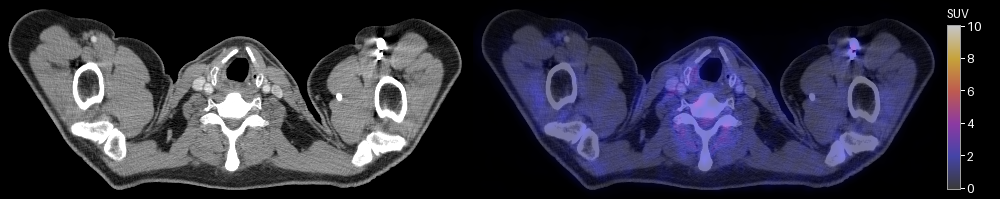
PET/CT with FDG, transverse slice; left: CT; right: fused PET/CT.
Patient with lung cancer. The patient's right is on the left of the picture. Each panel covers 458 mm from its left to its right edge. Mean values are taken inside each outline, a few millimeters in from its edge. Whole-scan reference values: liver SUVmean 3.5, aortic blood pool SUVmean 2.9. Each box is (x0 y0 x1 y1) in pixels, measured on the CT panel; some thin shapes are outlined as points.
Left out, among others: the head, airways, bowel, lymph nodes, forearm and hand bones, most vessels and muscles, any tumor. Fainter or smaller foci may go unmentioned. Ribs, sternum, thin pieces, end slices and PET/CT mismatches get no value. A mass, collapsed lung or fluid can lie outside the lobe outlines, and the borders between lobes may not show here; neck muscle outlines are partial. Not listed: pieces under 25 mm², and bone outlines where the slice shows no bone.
Level of the lower cervical spine.
[{"structure": "left deep back muscles (part)", "location": "(240 133 268 162)", "uptake": "SUVmean 1.8"}, {"structure": "right deep back muscles (part)", "location": "(195 132 223 158)", "uptake": "SUVmean 1.9"}, {"structure": "left clavicle", "location": "(353 140 371 164)"}, {"structure": "right clavicle", "location": "(104 129 125 158)", "uptake": "SUVmean 0.9"}, {"structure": "left humerus", "location": "(375 75 406 122)", "uptake": "SUVmean 0.5"}, {"structure": "right humerus", "location": "(73 62 103 109)", "uptake": "SUVmean 0.6"}, {"structure": "left scapula", "location": "(367 126 404 153)", "uptake": "SUVmean 1.0"}, {"structure": "right scapula", "location": "(72 117 112 142)", "uptake": "SUVmean 1.1"}, {"structure": "cervical vertebrae (parts of two levels)", "location": "(204 93 260 117) and outline 207,113 219,116 229,130 239,129 253,115 266,121 263,126 247,123 235,136 232,146 237,166 234,169 226,168 230,151 229,135 220,123 204,123 201,118", "uptake": "SUVmean 2.0"}]